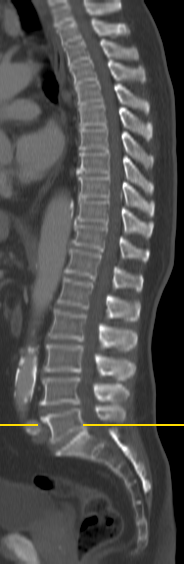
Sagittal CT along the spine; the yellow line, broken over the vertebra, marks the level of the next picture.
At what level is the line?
The slice is at L5.
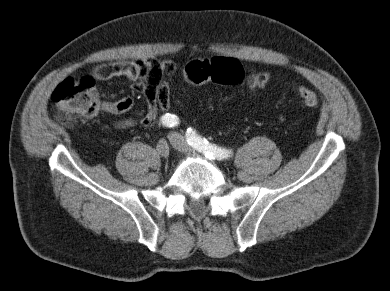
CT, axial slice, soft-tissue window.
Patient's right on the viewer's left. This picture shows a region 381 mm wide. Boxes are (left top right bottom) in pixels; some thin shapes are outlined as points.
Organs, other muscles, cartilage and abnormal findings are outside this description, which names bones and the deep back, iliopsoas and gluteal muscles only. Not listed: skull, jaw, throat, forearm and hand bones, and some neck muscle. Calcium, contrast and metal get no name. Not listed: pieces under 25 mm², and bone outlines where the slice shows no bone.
Labeled structures:
L5: (169 159 222 197) and (169 205 182 215) and (212 205 224 214)
Left iliac bone: outline 331,130 341,136 344,148 321,174 290,194 277,198 257,224 256,241 240,251 237,227 260,189 282,189 301,178 317,157 326,133
Right iliac bone: outline 58,144 62,144 74,163 104,189 118,193 136,192 157,227 154,251 138,240 137,224 124,208 59,169 51,168 49,158
Sacrum: (212 187 257 211) and (141 190 180 211)
Left paraspinal muscles: (203 221 233 255)
Right paraspinal muscles: (161 216 193 255)
Left gluteus medius: (261 159 344 238)
Right gluteus medius: (51 173 134 237)
Left iliopsoas muscle: (235 136 322 186)
Right iliopsoas muscle: (80 142 157 189)